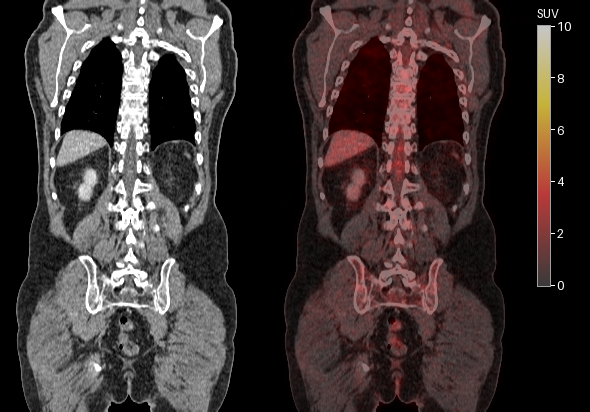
FDG PET/CT, coronal slice; left: CT; right: fused PET/CT.
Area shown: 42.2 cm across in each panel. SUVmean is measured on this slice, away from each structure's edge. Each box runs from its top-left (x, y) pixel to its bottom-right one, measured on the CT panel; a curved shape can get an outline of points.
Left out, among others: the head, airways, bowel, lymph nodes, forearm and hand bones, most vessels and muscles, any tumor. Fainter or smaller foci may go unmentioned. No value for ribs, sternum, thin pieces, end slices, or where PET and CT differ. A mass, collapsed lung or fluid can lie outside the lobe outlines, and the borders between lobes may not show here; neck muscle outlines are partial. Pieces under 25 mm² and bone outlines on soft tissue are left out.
The plane lies in the back part of the trunk.
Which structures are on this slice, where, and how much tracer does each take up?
On this slice:
Right kidney: (79, 169) to (95, 198)
Liver: (57, 131) to (104, 164); SUVmean about 2.1
Left lower lobe: (150, 56) to (194, 147); SUVmean about 0.9
Right lower lobe: (61, 58) to (121, 145); SUVmean about 0.9
Right upper lobe: (85, 39) to (120, 61)
Left deep back muscles: (137, 208) to (167, 263) and (144, 7) to (162, 36); SUVmean about 0.9
Right deep back muscles: (95, 223) to (123, 271) and (117, 6) to (136, 33); SUVmean about 0.9
Left gluteus maximus: (155, 287) to (222, 411); SUVmean about 0.5
Right gluteus maximus: (30, 292) to (97, 411); SUVmean about 0.6
Left gluteus medius: (169, 264) to (186, 302); SUVmean about 0.7
Right gluteus medius: (57, 258) to (86, 315); SUVmean about 0.8
Left ilium: (157, 258) to (173, 314); SUVmean about 1.5
Right ilium: (79, 255) to (99, 314); SUVmean about 1.5
Right ischium: (93, 363) to (100, 370)
Sacrum: (99, 275) to (156, 310); SUVmean about 1.4
Left scapula: outline (216, 15) (216, 16) (218, 17) (219, 19) (220, 19) (221, 21) (221, 23) (219, 24) (217, 29) (216, 29) (215, 31) (213, 31) (212, 32) (211, 35) (209, 36) (207, 36) (206, 37) (204, 41) (204, 44) (203, 45) (203, 57) (202, 58) (202, 61) (201, 62) (202, 65) (204, 67) (204, 83) (203, 84) (203, 89) (202, 91) (200, 91) (200, 86) (201, 85) (201, 82) (202, 81) (202, 79) (203, 78) (203, 69) (201, 65) (201, 56) (202, 55) (202, 51) (201, 49) (202, 48) (202, 45) (201, 44) (201, 41) (199, 38) (193, 38) (192, 36) (190, 36) (188, 35) (188, 32) (189, 32) (191, 36) (205, 36) (206, 34) (208, 33) (212, 25) (212, 22) (213, 21) (213, 19) (215, 18); SUVmean about 0.8
Right scapula: outline (56, 6) (61, 7) (62, 18) (70, 30) (73, 32) (82, 30) (85, 24) (88, 29) (79, 33) (71, 33) (65, 41) (56, 79) (56, 104) (51, 106) (55, 93) (55, 77) (60, 51) (66, 38) (65, 28) (52, 12) (52, 7); SUVmean about 1.0
Vertebrae (parts of 18 levels): (141, 0) to (143, 3) and (140, 7) to (143, 14) and (138, 17) to (142, 25) and (118, 24) to (121, 29) and (130, 28) to (147, 38) and (157, 30) to (160, 33) and (123, 37) to (135, 44) and (141, 39) to (158, 48) and (127, 51) to (133, 65) and (141, 52) to (146, 66) and (124, 67) to (144, 81) and (123, 82) to (143, 95) and (122, 97) to (143, 109) and (121, 112) to (141, 124) and (121, 125) to (128, 138) and (135, 125) to (141, 138) and (120, 142) to (125, 153) and (137, 142) to (141, 153) and (118, 159) to (122, 171) and (137, 159) to (140, 171) and outline (137, 178) (141, 184) (151, 184) (151, 188) (149, 190) (138, 190) (134, 195) (134, 205) (132, 201) (132, 193) and outline (119, 180) (122, 180) (123, 188) (125, 189) (125, 205) (123, 201) (123, 193) (119, 190) (117, 192) (112, 188) (116, 186) and outline (120, 197) (123, 212) (128, 208) (137, 212) (137, 222) (139, 223) (137, 227) (133, 226) (130, 218) (126, 226) (122, 227) (122, 213) (115, 209) (108, 209) (108, 202) (113, 206) and (137, 197) to (142, 209) and (147, 202) to (153, 207) and (115, 221) to (120, 227) and (140, 221) to (142, 227) and (155, 227) to (158, 229) and (126, 228) to (134, 242) and (124, 249) to (135, 261) and (118, 262) to (123, 267) and outline (128, 264) (133, 270) (139, 270) (142, 272) (142, 278) (140, 280) (133, 272) (124, 272) (118, 278) (114, 278) (113, 272) (116, 270) (123, 270); SUVmean about 1.8
Right ribs: (112, 36) to (122, 42) and (81, 41) to (92, 51) and (122, 49) to (128, 57) and (74, 62) to (80, 70) and (124, 62) to (126, 70) and (67, 77) to (74, 85) and (63, 90) to (70, 98) and (59, 107) to (64, 115) and (117, 122) to (120, 132) and (55, 129) to (59, 139) and (115, 142) to (118, 151) and (51, 157) to (53, 166) and (112, 165) to (115, 171) and (52, 193) to (56, 198)
Left ribs: outline (158, 41) (165, 41) (171, 47) (175, 47) (180, 51) (186, 52) (189, 61) (176, 51) (166, 50) (165, 48) (158, 46) and (149, 52) to (158, 59) and (146, 66) to (148, 76) and (185, 69) to (194, 80) and (144, 79) to (148, 87) and (190, 84) to (196, 93) and (144, 94) to (145, 100) and (191, 97) to (197, 106) and (143, 109) to (146, 117) and (194, 112) to (198, 123) and (143, 124) to (147, 132) and (195, 131) to (200, 143) and (143, 142) to (147, 151) and (197, 154) to (201, 162) and (143, 165) to (148, 173) and (195, 184) to (200, 192) and (185, 204) to (187, 209)